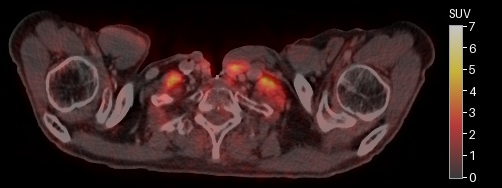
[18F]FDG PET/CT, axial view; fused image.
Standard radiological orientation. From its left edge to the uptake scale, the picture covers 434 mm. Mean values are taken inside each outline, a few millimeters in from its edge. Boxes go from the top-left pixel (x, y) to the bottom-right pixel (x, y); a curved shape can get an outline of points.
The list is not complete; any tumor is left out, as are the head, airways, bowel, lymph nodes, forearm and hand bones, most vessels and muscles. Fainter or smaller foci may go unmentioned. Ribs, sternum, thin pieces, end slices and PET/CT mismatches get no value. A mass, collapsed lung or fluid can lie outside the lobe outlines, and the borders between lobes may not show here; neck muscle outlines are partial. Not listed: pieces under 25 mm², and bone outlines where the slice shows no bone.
Lower neck and top of the chest.
Structures:
Left lobe of the thyroid: (225, 65) to (239, 77); overlapped by the focus
Right lobe of the thyroid: (201, 61) to (209, 74)
Left paraspinal muscles: (223, 131) to (253, 156); mean SUV 0.8
Right paraspinal muscles: (180, 129) to (209, 153); mean SUV 0.8
Left clavicle: (294, 74) to (311, 110); mean SUV 0.5
Right clavicle: (105, 83) to (132, 127); mean SUV 0.6
Left humerus: (336, 64) to (389, 120); mean SUV 0.3
Right humerus: (46, 56) to (98, 112); mean SUV 0.3
Left scapula: (316, 95) to (358, 131) and (358, 125) to (387, 155); mean SUV 0.6
Right scapula: (94, 90) to (111, 126) and (44, 113) to (69, 142); mean SUV 0.5
Vertebrae (parts of two levels): outline (211, 88) (229, 89) (242, 112) (242, 118) (222, 136) (216, 158) (213, 156) (213, 137) (194, 117) (201, 115) (211, 125) (219, 126) (233, 119) (234, 114) (225, 108) (200, 110) (199, 103) and (179, 119) to (192, 133); mean SUV 0.8
Right ribs: (153, 95) to (172, 105) and (162, 117) to (182, 130)
Left rib: (244, 100) to (272, 114)
Focal uptake in the lower neck, left of the midline, at (259, 74) to (277, 91): SUV up to 4.3 here. There is a focus of increased uptake in the lower neck, right of the midline (SUV up to 4.1 here), at (166, 73) to (181, 87). A focus of increased uptake lies at the edge of the left lobe of the thyroid, at (229, 64) to (244, 73); SUV up to 4.0 here.